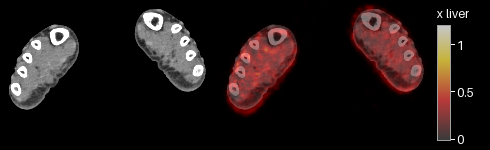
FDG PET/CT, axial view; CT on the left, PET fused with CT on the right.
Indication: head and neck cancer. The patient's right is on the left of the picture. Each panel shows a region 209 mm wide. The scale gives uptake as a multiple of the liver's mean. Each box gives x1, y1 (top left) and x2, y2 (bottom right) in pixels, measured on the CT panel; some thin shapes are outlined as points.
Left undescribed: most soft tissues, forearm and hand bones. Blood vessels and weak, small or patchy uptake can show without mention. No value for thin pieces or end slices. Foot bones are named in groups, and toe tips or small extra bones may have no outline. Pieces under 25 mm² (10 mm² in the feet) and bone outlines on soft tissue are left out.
Ankle or foot level.
Anatomy and uptake:
- Left metatarsal bones: x1=143 y1=12 x2=162 y2=30 and x1=192 y1=65 x2=202 y2=76 and x1=186 y1=50 x2=194 y2=60 and x1=171 y1=24 x2=180 y2=33 and x1=180 y1=36 x2=188 y2=46; mean uptake 0.1 times the liver's
- Right metatarsal bones: x1=50 y1=28 x2=68 y2=45 and x1=11 y1=83 x2=20 y2=95 and x1=17 y1=66 x2=26 y2=77 and x1=23 y1=53 x2=31 y2=63 and x1=31 y1=40 x2=40 y2=49; mean uptake 0.1 times the liver's